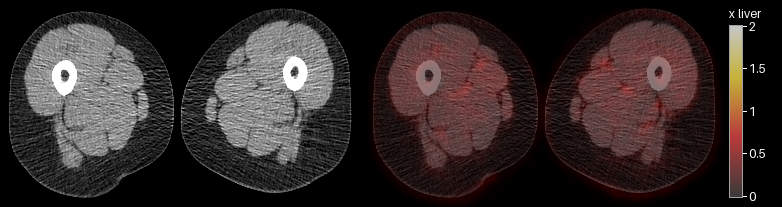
PET/CT with FDG, transverse slice; CT on the left, PET fused with CT on the right.
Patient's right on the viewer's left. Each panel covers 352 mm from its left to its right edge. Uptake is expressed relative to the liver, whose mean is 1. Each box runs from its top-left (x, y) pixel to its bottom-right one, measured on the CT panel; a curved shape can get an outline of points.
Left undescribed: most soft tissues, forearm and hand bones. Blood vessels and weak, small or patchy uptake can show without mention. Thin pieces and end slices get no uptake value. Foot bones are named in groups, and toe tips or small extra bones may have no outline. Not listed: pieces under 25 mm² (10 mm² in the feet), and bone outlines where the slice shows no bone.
The slice passes through the thighs.
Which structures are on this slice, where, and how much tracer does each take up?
Structures:
- Left femur: (283, 56) to (307, 91); mean uptake 0.2 times the liver's
- Right femur: (52, 59) to (77, 95); mean uptake 0.1 times the liver's